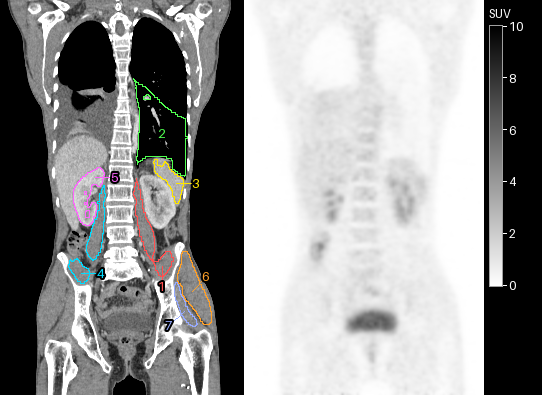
FDG PET/CT, coronal slice; CT on the left, PET in inverted gray scale on the right.
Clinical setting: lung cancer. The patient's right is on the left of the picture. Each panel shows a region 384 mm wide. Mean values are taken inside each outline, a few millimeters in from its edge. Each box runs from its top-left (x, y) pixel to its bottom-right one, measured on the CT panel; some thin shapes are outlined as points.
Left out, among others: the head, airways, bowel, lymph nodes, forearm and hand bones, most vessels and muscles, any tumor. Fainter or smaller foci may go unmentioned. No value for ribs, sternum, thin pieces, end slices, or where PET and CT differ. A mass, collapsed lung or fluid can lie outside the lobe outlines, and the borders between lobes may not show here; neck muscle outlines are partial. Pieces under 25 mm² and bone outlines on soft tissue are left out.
The plane lies in the back part of the trunk.
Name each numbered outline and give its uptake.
1: left iliopsoas, SUVmean about 0.6
2: left lower lobe, SUVmean about 0.5
3: spleen, SUVmean about 1.6
4: right iliopsoas, SUVmean about 0.7
5: right kidney, SUVmean about 1.8
6: left gluteus medius, SUVmean about 0.7
7: left gluteus minimus, SUVmean about 0.7
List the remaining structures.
Right adrenal gland: (104, 162) to (105, 167)
Left kidney: (139, 174) to (174, 228); SUVmean about 2.2
Liver: (55, 135) to (106, 229); SUVmean about 1.3
Right lower lobe: (59, 71) to (114, 126); SUVmean about 1.0
Right middle lobe: (58, 114) to (110, 140) and (87, 89) to (98, 91); SUVmean about 0.9
Left upper lobe: (130, 17) to (185, 117); SUVmean about 0.3
Right upper lobe: (58, 21) to (114, 80); SUVmean about 0.1
Stomach: (158, 159) to (163, 165)
Aorta: (132, 91) to (134, 95)
Left deep back muscles: (122, 0) to (136, 13); SUVmean about 0.7
Right deep back muscles: (99, 0) to (112, 16); SUVmean about 0.8
Right gluteus medius: (38, 261) to (67, 341); SUVmean about 0.7
Right gluteus minimus: outline (69, 289) (72, 292) (74, 303) (71, 324) (68, 330) (51, 337) (52, 331) (58, 325) (64, 313); SUVmean about 0.7
Left ilium, acetabulum and ischium: outline (177, 242) (181, 242) (183, 248) (173, 271) (173, 296) (181, 322) (171, 329) (173, 333) (171, 341) (154, 356) (150, 366) (146, 368) (144, 361) (154, 352) (155, 332) (157, 331) (158, 318) (160, 317) (161, 305) (155, 290) (155, 281) (164, 281) (171, 274) (175, 263) (174, 247); SUVmean about 0.8
Right ilium, acetabulum and ischium: outline (61, 251) (67, 257) (68, 271) (74, 281) (80, 286) (88, 284) (90, 288) (87, 307) (88, 315) (96, 334) (96, 343) (100, 354) (110, 366) (109, 371) (104, 371) (101, 364) (87, 354) (72, 332) (75, 317) (75, 291) (62, 262) (57, 257) (57, 254); SUVmean about 0.8
Sacrum: (101, 261) to (142, 280); SUVmean about 1.3
Left clavicle: (167, 5) to (181, 15)
Right clavicle: (54, 0) to (68, 10)
Left femur: (171, 326) to (211, 394); SUVmean about 0.4
Right femur: (44, 339) to (76, 394); SUVmean about 0.5
Left humerus: (194, 1) to (210, 19); SUVmean about 0.2
Right humerus: (28, 2) to (40, 13)
Left scapula: outline (178, 11) (184, 13) (193, 12) (202, 21) (197, 37) (201, 64) (199, 89) (196, 44) (186, 22) (184, 20) (175, 20) (175, 14) and (194, 91) to (199, 105); SUVmean about 0.7
Right scapula: outline (57, 7) (59, 8) (63, 12) (63, 17) (61, 20) (59, 20) (57, 21) (50, 28) (50, 29) (48, 31) (47, 33) (47, 35) (46, 36) (46, 38) (45, 39) (45, 45) (44, 46) (44, 59) (43, 60) (43, 87) (45, 89) (45, 91) (47, 93) (48, 96) (50, 98) (49, 101) (47, 102) (46, 101) (46, 97) (44, 93) (44, 90) (43, 89) (43, 84) (42, 83) (42, 64) (43, 63) (43, 31) (42, 30) (41, 23) (38, 20) (38, 17) (39, 17) (40, 15) (43, 13) (43, 12) (45, 11) (52, 11); SUVmean about 0.7
Vertebrae (parts of 17 levels): (115, 2) to (120, 9) and (134, 7) to (136, 11) and (110, 12) to (126, 20) and (109, 21) to (114, 33) and (123, 21) to (130, 28) and (113, 34) to (129, 47) and (113, 49) to (129, 60) and (115, 61) to (128, 72) and (118, 74) to (126, 83) and (118, 86) to (128, 98) and (115, 99) to (128, 111) and (113, 114) to (130, 126) and (111, 129) to (130, 143) and (110, 146) to (131, 161) and (108, 165) to (132, 180) and (106, 185) to (132, 201) and (106, 206) to (132, 221) and (107, 225) to (133, 242) and (103, 246) to (137, 261); SUVmean about 1.6
Right ribs: (102, 21) to (107, 26) and (62, 32) to (68, 42) and (108, 34) to (110, 40) and (55, 52) to (59, 59) and (54, 67) to (57, 75) and (54, 84) to (56, 90) and (54, 99) to (57, 111) and (54, 118) to (56, 128) and (52, 141) to (54, 147) and (52, 167) to (53, 176) and (56, 197) to (58, 205)
Left ribs: (143, 9) to (159, 18) and (132, 19) to (137, 25) and (174, 32) to (179, 41) and (130, 32) to (131, 38) and (182, 51) to (187, 58) and (186, 64) to (188, 73) and (186, 81) to (189, 88) and (186, 96) to (189, 106) and (186, 114) to (188, 124) and (188, 134) to (189, 145) and (186, 159) to (188, 166) and (183, 189) to (185, 197)
There is increased uptake at (105, 311) to (149, 330) (peak SUV 6.7 in this picture).